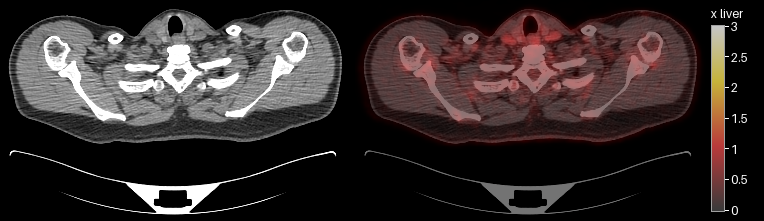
FDG PET/CT, axial slice; CT on the left, PET fused with CT on the right.
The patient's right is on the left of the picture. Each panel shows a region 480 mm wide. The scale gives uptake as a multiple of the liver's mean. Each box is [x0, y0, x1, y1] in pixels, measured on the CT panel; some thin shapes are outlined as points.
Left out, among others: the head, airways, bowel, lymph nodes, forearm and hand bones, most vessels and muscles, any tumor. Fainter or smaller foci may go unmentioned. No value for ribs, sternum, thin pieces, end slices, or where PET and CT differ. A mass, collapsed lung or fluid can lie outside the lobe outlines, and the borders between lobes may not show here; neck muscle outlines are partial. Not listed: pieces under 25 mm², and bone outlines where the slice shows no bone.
Lower neck and top of the chest.
Outlined structures:
Left thyroid lobe: [186, 25, 193, 34]
Right thyroid lobe: [157, 26, 167, 42]
Left deep back muscles: [182, 84, 201, 106]; mean uptake 0.3 times the liver's
Right deep back muscles: [153, 86, 174, 108]; mean uptake 0.3 times the liver's
Left clavicle: [226, 25, 240, 35]
Right clavicle: [108, 33, 122, 44]
Left humerus: [282, 31, 307, 64]; mean uptake 0.4 times the liver's
Right humerus: [43, 36, 69, 70]; mean uptake 0.4 times the liver's
Left scapula: outline 278,55 293,65 291,70 279,75 271,88 244,114 228,115 227,111 246,107 265,91 270,84 272,69; mean uptake 0.4 times the liver's
Right scapula: outline 71,60 75,62 81,76 80,84 89,98 104,109 122,114 123,119 99,118 75,90 71,80 58,73; mean uptake 0.5 times the liver's
Vertebrae (parts of three levels): [167, 48, 189, 64] and outline 187,62 194,69 204,72 202,75 194,76 180,92 162,76 157,76 158,71 168,64 179,67 and [154, 80, 163, 90] and [198, 83, 204, 88]; mean uptake 0.5 times the liver's
Right ribs: [126, 65, 159, 71] and [120, 80, 154, 91]
Left ribs: [197, 58, 230, 69] and [208, 75, 237, 87]